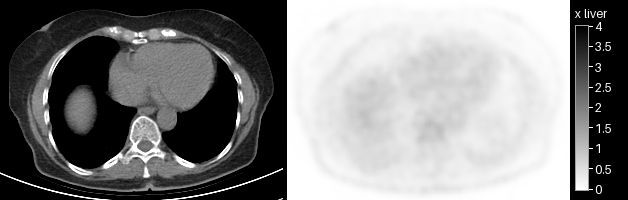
[18F]FDG PET/CT, axial slice; left: CT; right: PET, darker meaning more uptake.
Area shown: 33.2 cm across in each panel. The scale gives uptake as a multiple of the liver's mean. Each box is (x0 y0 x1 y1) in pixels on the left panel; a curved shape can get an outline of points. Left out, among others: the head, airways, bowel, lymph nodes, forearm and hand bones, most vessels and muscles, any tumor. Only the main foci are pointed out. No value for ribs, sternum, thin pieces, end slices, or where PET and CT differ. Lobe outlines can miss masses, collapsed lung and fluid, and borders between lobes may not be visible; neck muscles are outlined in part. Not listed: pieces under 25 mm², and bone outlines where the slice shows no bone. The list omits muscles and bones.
Level of the lung bases and upper abdomen.
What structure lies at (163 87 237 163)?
Left lower lobe, mean uptake 0.3 times the liver's.
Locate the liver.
At (71 91 89 128).
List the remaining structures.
Right lower lobe: (49 87 135 168); mean uptake 0.5 times the liver's
Left upper lobe: (218 60 236 88)
Right atrium: (109 59 149 100); mean uptake 0.7 times the liver's
Right middle lobe: (49 37 114 96); mean uptake 0.3 times the liver's
Right ventricle: (128 43 188 83); mean uptake 0.7 times the liver's
Inferior vena cava: (114 92 136 104)
Myocardium: outline 189,44 199,44 208,50 213,63 213,76 207,92 197,103 188,108 180,108 168,100 188,101 200,91 208,72 205,53 199,48 189,49 163,83 161,90 155,86 155,81 172,59
Aorta: (156 107 176 129); mean uptake 0.7 times the liver's
Left ventricle: (162 49 207 101); mean uptake 0.6 times the liver's